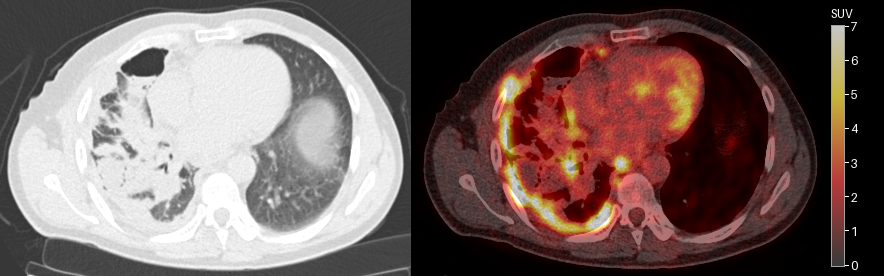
FDG PET/CT, axial view (lung window); CT on the left, PET fused with CT on the right.
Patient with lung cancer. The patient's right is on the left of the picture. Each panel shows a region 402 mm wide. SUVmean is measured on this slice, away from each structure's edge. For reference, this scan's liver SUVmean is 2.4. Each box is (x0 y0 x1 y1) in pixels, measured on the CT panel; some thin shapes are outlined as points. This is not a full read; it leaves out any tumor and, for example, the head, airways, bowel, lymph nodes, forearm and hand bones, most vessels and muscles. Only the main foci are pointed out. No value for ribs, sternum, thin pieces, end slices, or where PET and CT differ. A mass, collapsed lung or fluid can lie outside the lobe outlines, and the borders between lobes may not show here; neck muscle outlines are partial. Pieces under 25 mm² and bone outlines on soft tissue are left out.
Thoracic level.
Left lower lobe: (246 94 351 232). Right lower lobe at (147 165 197 222) and (126 186 155 201) and (154 163 168 174) and (107 197 120 210) and (119 173 125 186). Right middle lobe at outline 150,48 166,51 162,72 129,81 126,90 139,100 133,106 129,95 127,100 121,98 118,103 123,107 124,119 116,116 117,122 107,123 121,129 121,135 138,154 130,160 119,138 114,145 105,142 92,150 108,156 95,164 90,155 92,128 98,121 97,116 105,115 99,99 113,89 121,66 and (138 97 152 128) and (109 151 124 161). The left upper lobe is at outline 264,33 288,37 314,51 331,68 345,93 324,96 308,106 297,124 283,124 281,120 290,104 290,76 286,62 265,45 243,42, SUVmean 0.4, well below the liver. Myocardium outline 256,48 279,54 288,68 289,77 282,115 269,132 260,136 249,135 247,131 265,122 275,105 280,73 271,59 253,56 243,66 231,89 213,93 232,66: SUVmean 3.2, above the liver. Left atrium, (181 113 246 155), SUVmean 2.2, similar to the liver. The right atrium is at (150 80 189 125), SUVmean 2.1, similar to the liver. The left ventricle is at (212 57 279 130), SUVmean 3.0, above the liver. The right ventricle is at (184 48 248 92), SUVmean 1.8, below the liver. Aorta (227 154 255 181) and (196 102 200 109): SUVmean 1.7, below the liver. The left deep back muscles are at (227 233 265 256), SUVmean 0.9. Right deep back muscles, (176 231 219 253), SUVmean 0.8. Left scapula: outline 370,173 374,174 373,185 354,208 347,213 348,206 354,200. The right scapula is at outline 51,174 57,177 63,193 73,206 83,214 94,217 97,222 82,216 58,191 46,185 44,179. Sternum at (194 27 233 41). Vertebrae (parts of two levels): (204 174 252 239) and (216 230 226 244). Right ribs: (117 41 144 62) and (78 90 91 123) and (76 140 86 171) and (89 183 118 228) and outline 200,205 204,208 203,216 189,236 166,241 154,239 157,236 182,230 192,222. Left ribs at (313 45 333 67) and (347 86 358 112) and (349 137 358 171) and (240 207 256 228) and outline 325,217 328,218 324,225 305,239 285,242 262,238 262,236 297,234.
Increased uptake in the chest, right of the midline, next to the right middle lobe and the right lower lobe covers (83 70 198 233) (peak above SUV 7, the top of the scale). There is a focus of increased uptake in the chest, right of the midline (peak above SUV 7, the top of the scale), at (141 148 165 182). A focus of increased uptake lies in the chest, near the midline, next to the right lower lobe, at (198 164 216 173); peak above SUV 7, the top of the scale. A focus of increased uptake lies in the chest, right of the midline, at (150 125 169 139); peak SUV 4.5 in this picture. A focus of increased uptake lies in the chest, right of the midline, at (181 48 187 53); peak SUV 4.4 in this picture. There is a focus of increased uptake in the chest, right of the midline, next to the spine and the right lower lobe (peak SUV 4.3 in this picture), at (198 177 205 186).